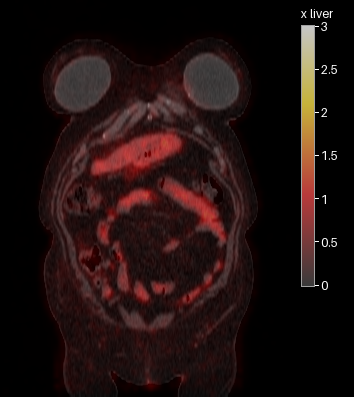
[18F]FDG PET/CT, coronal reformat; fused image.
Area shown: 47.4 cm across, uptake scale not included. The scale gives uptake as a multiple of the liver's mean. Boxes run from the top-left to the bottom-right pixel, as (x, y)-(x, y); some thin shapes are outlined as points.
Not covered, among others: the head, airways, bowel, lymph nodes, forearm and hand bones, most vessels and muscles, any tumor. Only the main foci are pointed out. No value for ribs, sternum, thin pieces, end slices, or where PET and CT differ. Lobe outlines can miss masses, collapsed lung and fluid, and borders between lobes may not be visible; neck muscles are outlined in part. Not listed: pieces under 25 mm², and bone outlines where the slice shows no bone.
The plane lies in the front part of the trunk.
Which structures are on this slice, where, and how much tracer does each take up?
Structures:
- Liver: outline (145, 134) (159, 134) (159, 137) (156, 137) (144, 149) (141, 149) (138, 155) (132, 159) (132, 162) (129, 162) (128, 165) (122, 165) (121, 168) (114, 168) (113, 171) (92, 174) (90, 166) (93, 159) (105, 159) (116, 147) (128, 144) (133, 138) (144, 138); here 0.9 times the whole liver's mean
- Stomach: (132, 134)-(181, 168); mean uptake 0.9 times the liver's